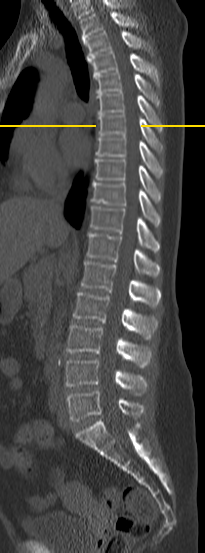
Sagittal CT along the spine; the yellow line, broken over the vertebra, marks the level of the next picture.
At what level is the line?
The line crosses the T7 vertebral body.
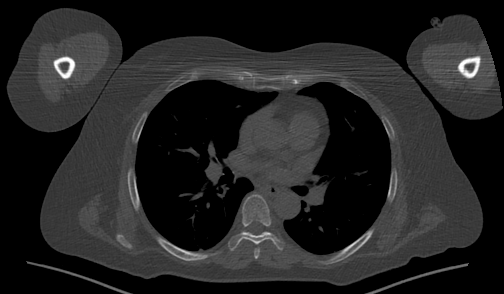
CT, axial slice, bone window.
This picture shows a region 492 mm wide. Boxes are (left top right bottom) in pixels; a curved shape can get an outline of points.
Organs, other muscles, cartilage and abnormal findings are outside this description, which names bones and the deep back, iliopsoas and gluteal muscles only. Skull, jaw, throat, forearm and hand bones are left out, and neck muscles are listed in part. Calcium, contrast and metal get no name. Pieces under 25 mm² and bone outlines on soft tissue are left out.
[{"structure": "part of T6", "location": "(253 247 259 257)"}, {"structure": "T7 vertebra", "location": "(243 195 271 226) and (229 232 283 249)"}, {"structure": "left 4th rib", "location": "(348 88 357 94)"}, {"structure": "left 5th rib", "location": "(381 116 394 138)"}, {"structure": "left 6th rib", "location": "(387 169 397 201)"}, {"structure": "left 7th rib", "location": "outline 369,230 372,230 371,235 356,251 337,262 320,262 334,258"}, {"structure": "right 4th rib", "location": "(167 73 195 91)"}, {"structure": "right 5th rib", "location": "(132 112 146 141)"}, {"structure": "right 6th rib", "location": "(127 169 138 209)"}, {"structure": "right 7th rib", "location": "outline 158,238 165,239 167,243 186,252 215,253 200,259 184,260 167,251 158,242"}, {"structure": "sternum", "location": "(252 75 285 88)"}, {"structure": "left humerus", "location": "(457 55 480 79)"}, {"structure": "right humerus", "location": "(53 56 75 79)"}, {"structure": "right scapula", "location": "(117 235 130 247)"}, {"structure": "left deep back muscles", "location": "(261 243 294 265)"}, {"structure": "right deep back muscles", "location": "(221 241 252 262)"}]